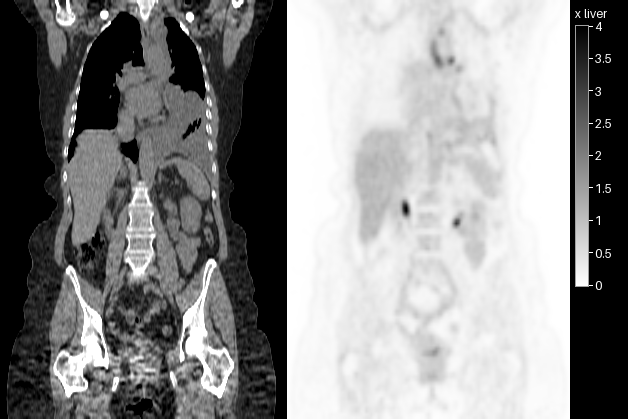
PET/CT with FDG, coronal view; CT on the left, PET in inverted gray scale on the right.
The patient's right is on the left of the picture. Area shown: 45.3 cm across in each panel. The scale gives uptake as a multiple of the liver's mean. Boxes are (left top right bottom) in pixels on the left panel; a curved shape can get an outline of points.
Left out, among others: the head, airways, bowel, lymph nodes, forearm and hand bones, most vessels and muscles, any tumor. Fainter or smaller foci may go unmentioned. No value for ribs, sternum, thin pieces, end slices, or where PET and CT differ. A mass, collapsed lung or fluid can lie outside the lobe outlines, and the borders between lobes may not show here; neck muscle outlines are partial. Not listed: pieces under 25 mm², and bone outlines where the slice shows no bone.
The plane lies in the middle of the trunk.
| Structure | Location | Uptake |
|---|---|---|
| left adrenal | (159 172 164 183) | - |
| right adrenal | (118 166 127 177) | - |
| left kidney | (180 197 201 234) | - |
| right kidney | (103 209 112 224) | - |
| liver | (68 131 121 246) | here 1.0 times the whole liver's mean |
| lower lobe of the left lung | (186 125 193 133) | - |
| lower lobe of the right lung | outline 113,106 117,106 115,109 117,121 114,127 83,127 79,133 75,134 74,149 71,150 70,158 68,158 69,144 72,140 72,134 75,133 76,116 82,116 83,113 91,113 92,109 112,109 and (122 141 137 162) | about 0.3 x liver |
| middle lobe of the right lung | (78 81 118 115) | about 0.3 x liver |
| upper lobe of the left lung | (165 19 204 99) | about 0.3 x liver |
| upper lobe of the right lung | (81 13 140 87) | about 0.2 x liver |
| spleen | (171 156 209 199) | about 0.8 x liver |
| left atrium | (126 84 158 118) | about 0.8 x liver |
| right atrium | (118 109 131 124) | - |
| aorta | (139 134 153 180) and (148 44 162 58) | about 0.8 x liver |
| left iliac vein | outline 147,266 155,266 160,272 164,284 168,288 169,293 172,294 172,305 160,287 157,278 147,271 | - |
| right iliac vein | outline 121,269 125,269 121,284 115,293 112,294 112,302 110,302 110,294 113,290 113,285 115,284 117,275 | - |
| IVC | (116 116 134 143) | about 0.7 x liver |
| pulmonary artery | (124 72 145 83) and (152 63 164 74) | about 0.8 x liver |
| left gluteus medius | (209 269 232 349) | about 0.3 x liver |
| right gluteus medius | (51 275 74 355) | about 0.3 x liver |
| left gluteus minimus | (203 300 220 346) | - |
| right gluteus minimus | outline 78,303 83,316 79,343 73,349 65,352 75,334 | - |
| left iliopsoas muscle | outline 156,213 175,256 175,265 180,278 181,290 184,291 188,287 195,275 202,275 201,290 187,312 182,312 176,297 165,284 164,278 159,271 156,246 157,228 154,224 | about 0.3 x liver |
| right iliopsoas muscle | outline 123,209 126,216 126,224 120,265 117,269 114,284 104,297 101,312 95,312 84,299 79,281 82,278 87,285 96,288 97,291 104,290 110,238 | about 0.3 x liver |
| left iliac bone and acetabulum | outline 208,260 214,260 215,268 210,275 202,306 204,330 207,331 207,334 206,337 197,337 196,340 191,340 187,344 187,352 184,353 184,359 181,362 179,353 184,327 183,319 187,310 191,309 191,306 196,302 203,290 203,275 | about 0.3 x liver |
| left ischiopubic ramus | (168 372 176 387) | - |
| right iliac bone and acetabulum | outline 68,266 74,269 83,299 101,319 101,334 108,360 107,368 104,365 98,365 98,356 93,346 84,346 81,343 84,313 71,278 66,274 | about 0.4 x liver |
| right ischiopubic ramus | (112 378 117 390) | - |
| left clavicle | (186 13 192 21) | - |
| right clavicle | (101 13 107 18) | - |
| left femur | (186 335 233 396) | about 0.2 x liver |
| right femur | (53 344 101 396) | about 0.3 x liver |
| left humerus | (232 0 243 8) | - |
| right humerus | (55 0 74 24) | about 0.2 x liver |
| vertebrae (parts of six levels) | (132 0 154 8) and (140 6 150 18) and (129 188 151 205) and (127 209 153 230) and (126 235 154 255) and (127 256 149 271) | about 0.7 x liver |
| right ribs | (102 22 109 30) and (87 44 90 52) and (80 69 82 74) and (76 88 79 93) and (72 103 76 108) and (71 116 74 124) and (69 128 72 137) and (64 147 67 155) and (64 172 66 180) and (68 197 70 202) | - |
| left ribs | (181 25 188 33) and (196 47 200 52) and (203 66 205 71) and (205 81 208 90) and (207 97 210 105) and (206 109 210 118) and (206 125 210 133) and (208 141 211 149) and (212 163 215 171) and (212 191 215 196) | - |
Focal uptake in the chest, left of the midline, next to the aorta and the pulmonary artery, at (147 56 156 68): up to 2.3 x liver. A focus of increased uptake lies in the chest, left of the midline, next to the aorta and the pulmonary artery, at (159 56 166 65); up to 2.3 x liver. Focal uptake in the chest, near the midline, next to the aorta, at (144 41 148 55): up to 1.6 x liver. There is a focus of increased uptake in the chest, left of the midline (up to 1.5 x liver), at (153 31 155 33).
There is also increased uptake at (115 203 122 215) and (167 219 172 224) (brightest of these: up to 3.9 x liver).